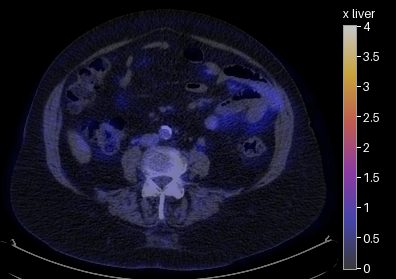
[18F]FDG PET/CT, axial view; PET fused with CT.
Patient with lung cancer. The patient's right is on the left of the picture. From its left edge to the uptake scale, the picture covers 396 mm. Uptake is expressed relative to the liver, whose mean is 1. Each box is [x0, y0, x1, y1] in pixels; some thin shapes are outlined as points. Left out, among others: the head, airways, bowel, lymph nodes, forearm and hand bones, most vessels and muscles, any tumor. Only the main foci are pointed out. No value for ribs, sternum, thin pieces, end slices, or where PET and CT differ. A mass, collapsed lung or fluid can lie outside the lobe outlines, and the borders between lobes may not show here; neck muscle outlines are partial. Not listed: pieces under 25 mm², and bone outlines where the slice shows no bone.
Abdomen.
[{"structure": "liver", "location": "[68, 131, 91, 163]"}, {"structure": "aorta", "location": "[158, 126, 170, 139]"}, {"structure": "inferior vena cava", "location": "[139, 134, 157, 145]"}, {"structure": "left deep back muscles", "location": "[167, 190, 215, 225]", "uptake": "mean uptake 0.3 times the liver's"}, {"structure": "right deep back muscles", "location": "[110, 194, 156, 226]", "uptake": "mean uptake 0.3 times the liver's"}, {"structure": "left psoas", "location": "[188, 150, 208, 176]", "uptake": "mean uptake 0.2 times the liver's"}, {"structure": "right psoas", "location": "[123, 148, 140, 179]", "uptake": "mean uptake 0.3 times the liver's"}, {"structure": "vertebrae (parts of two levels)", "location": "[142, 157, 186, 197] and [148, 188, 158, 195] and [164, 188, 176, 196] and [159, 192, 163, 218]"}]